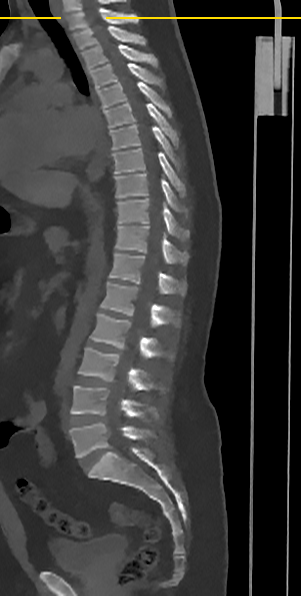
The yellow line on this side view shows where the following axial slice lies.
The slice is at T1.
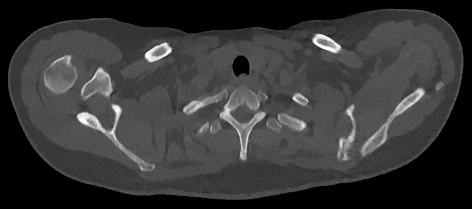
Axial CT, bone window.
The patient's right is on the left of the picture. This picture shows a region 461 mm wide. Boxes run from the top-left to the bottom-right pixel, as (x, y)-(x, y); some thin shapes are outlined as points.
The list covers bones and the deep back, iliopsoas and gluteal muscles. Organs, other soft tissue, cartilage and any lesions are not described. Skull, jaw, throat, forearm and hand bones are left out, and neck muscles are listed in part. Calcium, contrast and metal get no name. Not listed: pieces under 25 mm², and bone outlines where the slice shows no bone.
[{"structure": "T1", "location": "outline (222, 111) (241, 125) (249, 124) (256, 115) (264, 115) (250, 130) (246, 161) (239, 158) (241, 139) (238, 131) (221, 118) (219, 115) and (227, 88)-(260, 109)"}, {"structure": "part of T2", "location": "(265, 118)-(281, 130) and (210, 121)-(221, 134)"}, {"structure": "left rib 1", "location": "(291, 93)-(308, 105) and (257, 92)-(267, 99)"}, {"structure": "left rib 2", "location": "(277, 113)-(306, 130)"}, {"structure": "right rib 1", "location": "outline (224, 91) (227, 92) (225, 97) (196, 112) (186, 113) (183, 110) (190, 101) (203, 100)"}, {"structure": "right rib 2", "location": "(196, 121)-(209, 133)"}, {"structure": "left clavicle", "location": "(307, 30)-(339, 51)"}, {"structure": "right clavicle", "location": "(147, 39)-(177, 60)"}, {"structure": "left humerus", "location": "(410, 42)-(432, 66)"}, {"structure": "right humerus", "location": "(41, 52)-(80, 97)"}, {"structure": "left scapula", "location": "outline (417, 90) (421, 90) (418, 100) (390, 122) (378, 147) (358, 160) (340, 160) (340, 154) (344, 152) (340, 142) (353, 138) (357, 132) (357, 125) (354, 129) (352, 127) (354, 105) (359, 104) (362, 132) (370, 135) (387, 120) (403, 98)"}, {"structure": "right scapula", "location": "outline (96, 62) (101, 62) (111, 76) (109, 98) (115, 107) (112, 128) (115, 138) (122, 147) (151, 167) (146, 172) (142, 172) (139, 165) (100, 130) (79, 121) (79, 113) (92, 106) (89, 101) (79, 100) (79, 88) (92, 77)"}, {"structure": "left paraspinal muscles", "location": "(250, 126)-(280, 155)"}, {"structure": "right paraspinal muscles", "location": "(207, 128)-(237, 156)"}]